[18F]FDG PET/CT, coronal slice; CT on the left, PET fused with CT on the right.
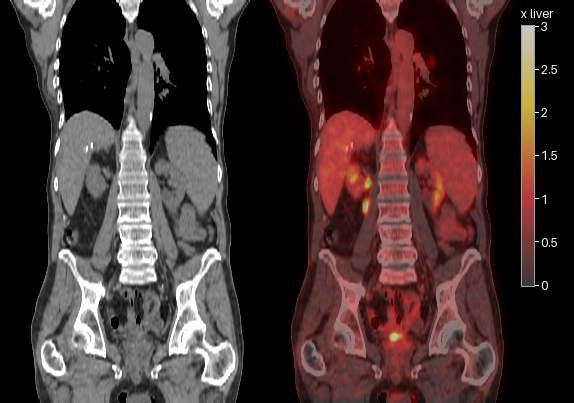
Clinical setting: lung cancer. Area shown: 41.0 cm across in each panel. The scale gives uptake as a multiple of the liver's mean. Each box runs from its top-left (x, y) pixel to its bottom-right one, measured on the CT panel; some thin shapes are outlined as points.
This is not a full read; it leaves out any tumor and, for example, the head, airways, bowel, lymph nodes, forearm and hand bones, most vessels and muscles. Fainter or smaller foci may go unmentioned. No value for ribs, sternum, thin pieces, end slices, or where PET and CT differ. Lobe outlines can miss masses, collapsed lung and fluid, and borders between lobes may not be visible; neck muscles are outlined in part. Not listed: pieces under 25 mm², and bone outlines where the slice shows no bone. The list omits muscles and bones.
The plane lies in the middle of the trunk.
[{"structure": "right adrenal gland", "location": "(105, 147) to (107, 152)"}, {"structure": "left kidney", "location": "(154, 159) to (184, 208)", "uptake": "mean uptake 1.1 times the liver's"}, {"structure": "right kidney", "location": "(86, 162) to (104, 199)", "uptake": "mean uptake 1.2 times the liver's"}, {"structure": "liver", "location": "(58, 112) to (114, 215)", "uptake": "here 1.1 times the whole liver's mean"}, {"structure": "left lower lobe", "location": "(150, 69) to (216, 155)", "uptake": "mean uptake 0.2 times the liver's"}, {"structure": "right lower lobe", "location": "(60, 47) to (130, 127)", "uptake": "mean uptake 0.2 times the liver's"}, {"structure": "left upper lobe", "location": "(138, 0) to (206, 74)", "uptake": "mean uptake 0.2 times the liver's"}, {"structure": "right upper lobe", "location": "(60, 0) to (124, 61)", "uptake": "mean uptake 0.2 times the liver's"}, {"structure": "spleen", "location": "(165, 125) to (216, 211)", "uptake": "mean uptake 0.8 times the liver's"}, {"structure": "aorta", "location": "(135, 31) to (153, 133)", "uptake": "mean uptake 0.7 times the liver's"}, {"structure": "pulmonary artery", "location": "(153, 56) to (167, 77)"}]
On PET there is increased uptake at (105, 178) to (110, 186), in or next to the right kidney (peak above 3 times the liver's mean, the top of the scale).
There is also increased uptake at (130, 334) to (138, 340) and (103, 200) to (107, 211) (highest among them: peak above 3 times the liver's mean, the top of the scale).